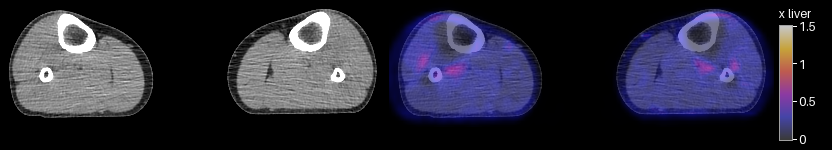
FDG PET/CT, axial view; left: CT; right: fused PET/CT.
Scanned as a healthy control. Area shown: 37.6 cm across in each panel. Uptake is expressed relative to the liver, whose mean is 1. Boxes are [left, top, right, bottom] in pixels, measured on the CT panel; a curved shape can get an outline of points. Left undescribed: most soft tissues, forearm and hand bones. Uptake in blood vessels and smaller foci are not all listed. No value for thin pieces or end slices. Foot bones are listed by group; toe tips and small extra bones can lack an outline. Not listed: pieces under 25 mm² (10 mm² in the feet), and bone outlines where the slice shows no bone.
Lower legs.
| Structure | Location | Uptake |
|---|---|---|
| left fibula | [331, 68, 344, 82] | - |
| right fibula | [39, 67, 52, 82] | - |
| left tibia | [289, 11, 330, 51] | mean uptake 0.1 times the liver's |
| right tibia | [57, 13, 95, 53] | mean uptake 0.1 times the liver's |